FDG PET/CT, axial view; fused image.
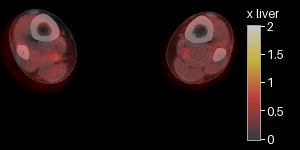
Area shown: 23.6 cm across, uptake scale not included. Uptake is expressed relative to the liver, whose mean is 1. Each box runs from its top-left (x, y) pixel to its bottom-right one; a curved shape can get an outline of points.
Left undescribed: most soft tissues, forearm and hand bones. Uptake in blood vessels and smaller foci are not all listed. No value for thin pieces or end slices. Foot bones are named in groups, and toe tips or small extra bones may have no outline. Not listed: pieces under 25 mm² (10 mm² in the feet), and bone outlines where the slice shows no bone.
Lower legs.
Left fibula: (213, 48) to (225, 61). Right fibula at (17, 45) to (28, 59). The left tibia is at (185, 15) to (213, 43), mean uptake 0.1 times the liver's. Right tibia (30, 13) to (59, 41): mean uptake 0.2 times the liver's.